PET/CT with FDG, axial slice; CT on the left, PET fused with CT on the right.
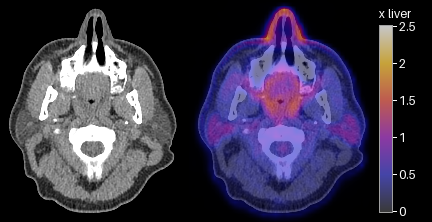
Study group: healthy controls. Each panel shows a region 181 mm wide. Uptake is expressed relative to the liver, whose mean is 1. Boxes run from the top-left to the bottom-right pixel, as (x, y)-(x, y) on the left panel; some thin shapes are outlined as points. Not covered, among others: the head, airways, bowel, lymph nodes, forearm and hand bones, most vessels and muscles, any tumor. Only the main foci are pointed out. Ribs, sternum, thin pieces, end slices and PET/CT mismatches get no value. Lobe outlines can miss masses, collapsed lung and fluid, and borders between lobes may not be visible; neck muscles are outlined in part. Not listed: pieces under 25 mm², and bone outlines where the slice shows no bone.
Level of the upper cervical spine.
[{"structure": "cervical vertebrae (parts of two levels)", "location": "(71, 125)-(113, 178) and (69, 128)-(74, 138)", "uptake": "mean uptake 0.7 times the liver's"}]
There is a focus of increased uptake at the level of the upper neck, over 4 cm in front of the spine (peak uptake 1.9 times the liver's mean), at (75, 23)-(83, 40). A focus of increased uptake lies at the level of the upper neck, over 4 cm in front of the spine, near the midline, at (88, 9)-(100, 15); peak uptake 1.7 times the liver's mean. There is a focus of increased uptake at the level of the upper neck, over 4 cm in front of the spine (peak uptake 1.6 times the liver's mean), at (108, 30)-(115, 39). Focal uptake at the level of the upper neck, right of the midline, in front of the spine, at (77, 97)-(85, 108): peak uptake 1.5 times the liver's mean. A focus of increased uptake lies at the level of the upper neck, left of the midline, in front of the spine, at (101, 99)-(107, 110); peak uptake 1.5 times the liver's mean.